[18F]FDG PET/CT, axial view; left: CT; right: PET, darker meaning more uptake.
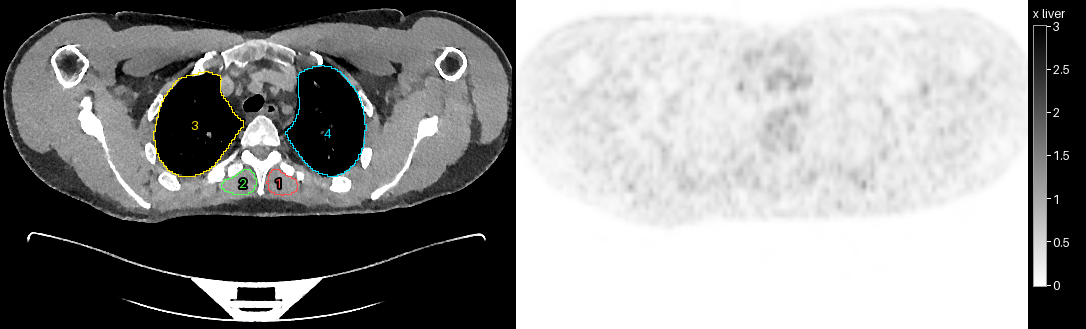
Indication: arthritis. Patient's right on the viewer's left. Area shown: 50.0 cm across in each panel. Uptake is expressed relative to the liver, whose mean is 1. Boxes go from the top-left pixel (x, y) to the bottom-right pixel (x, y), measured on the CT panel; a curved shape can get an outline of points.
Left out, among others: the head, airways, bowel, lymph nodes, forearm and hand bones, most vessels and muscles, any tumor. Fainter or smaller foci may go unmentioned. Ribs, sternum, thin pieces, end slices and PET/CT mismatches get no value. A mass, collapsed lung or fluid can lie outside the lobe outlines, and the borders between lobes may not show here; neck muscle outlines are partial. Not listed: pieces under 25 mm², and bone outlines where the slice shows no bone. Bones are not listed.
The slice passes through the chest.
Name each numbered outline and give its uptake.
1: left deep back muscles, mean uptake 0.4 times the liver's
2: right deep back muscles, mean uptake 0.4 times the liver's
3: right upper lobe, mean uptake 0.2 times the liver's
4: left upper lobe, mean uptake 0.3 times the liver's